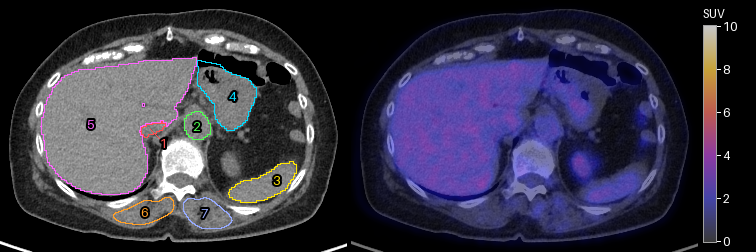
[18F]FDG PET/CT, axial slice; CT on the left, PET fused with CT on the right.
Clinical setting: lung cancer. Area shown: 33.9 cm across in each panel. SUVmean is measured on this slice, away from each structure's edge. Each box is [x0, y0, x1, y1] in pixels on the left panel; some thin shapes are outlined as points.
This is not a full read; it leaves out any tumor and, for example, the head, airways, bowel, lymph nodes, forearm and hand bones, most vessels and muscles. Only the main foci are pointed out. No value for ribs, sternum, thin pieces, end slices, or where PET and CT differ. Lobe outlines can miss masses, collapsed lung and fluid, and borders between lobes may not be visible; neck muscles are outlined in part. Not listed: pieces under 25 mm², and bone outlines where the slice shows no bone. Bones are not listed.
Abdominal level.
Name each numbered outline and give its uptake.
1: inferior vena cava
2: aorta, SUVmean 2.0
3: spleen, SUVmean 2.0
4: stomach, SUVmean 1.7
5: liver, SUVmean 2.5
6: right deep back muscles, SUVmean 0.9
7: left deep back muscles, SUVmean 1.2
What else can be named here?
Right adrenal gland: [144, 138, 150, 154]
Left kidney: [221, 152, 239, 174]